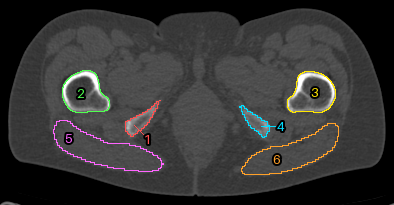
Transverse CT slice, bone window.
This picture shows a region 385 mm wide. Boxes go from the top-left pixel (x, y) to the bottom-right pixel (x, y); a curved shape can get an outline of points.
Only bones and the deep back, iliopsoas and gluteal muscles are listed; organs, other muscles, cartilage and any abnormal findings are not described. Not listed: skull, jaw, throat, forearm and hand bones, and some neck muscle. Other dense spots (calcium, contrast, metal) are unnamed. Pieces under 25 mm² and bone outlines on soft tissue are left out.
The slice passes through the pelvis.
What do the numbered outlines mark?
1: right inferior pubic (ischiopubic) ramus and ischium
2: right femur
3: left femur
4: left inferior pubic (ischiopubic) ramus and ischium
5: right gluteus maximus
6: left gluteus maximus
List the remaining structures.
Left iliopsoas: (287, 72) to (290, 79)